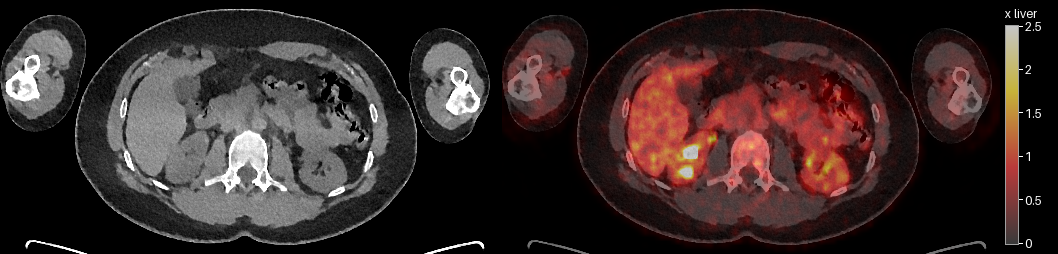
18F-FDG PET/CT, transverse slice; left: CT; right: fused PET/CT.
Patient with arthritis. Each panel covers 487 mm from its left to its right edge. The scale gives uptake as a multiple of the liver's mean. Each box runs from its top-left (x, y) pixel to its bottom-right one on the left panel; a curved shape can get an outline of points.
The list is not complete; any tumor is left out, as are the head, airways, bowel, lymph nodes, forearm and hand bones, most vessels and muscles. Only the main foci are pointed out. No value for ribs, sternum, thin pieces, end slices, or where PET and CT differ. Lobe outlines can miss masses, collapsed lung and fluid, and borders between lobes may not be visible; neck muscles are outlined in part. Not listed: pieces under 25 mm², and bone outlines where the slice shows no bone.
The slice passes through the abdomen.
Outlined structures:
- Gallbladder: (173, 74) to (198, 101); mean uptake 0.4 times the liver's
- Left kidney: (299, 151) to (346, 192); mean uptake 1.1 times the liver's
- Right kidney: (166, 133) to (208, 182); mean uptake 2.1 times the liver's
- Liver: (126, 59) to (212, 175); mean uptake on this slice 1.0 times the whole liver's mean
- Pancreas: (213, 90) to (254, 113); mean uptake 0.7 times the liver's
- Aorta: (252, 114) to (266, 130)
- Inferior vena cava: (221, 114) to (241, 130); mean uptake 0.6 times the liver's
- Left deep back muscles: (249, 191) to (316, 225); mean uptake 0.2 times the liver's
- Right deep back muscles: (175, 186) to (240, 222); mean uptake 0.2 times the liver's
- Left psoas: (271, 140) to (291, 177); mean uptake 0.2 times the liver's
- Right psoas: (206, 138) to (225, 173); mean uptake 0.1 times the liver's
- Vertebra: outline (245, 131) (258, 134) (264, 140) (268, 150) (266, 170) (272, 179) (286, 188) (286, 192) (277, 185) (262, 188) (253, 184) (258, 171) (248, 164) (237, 168) (235, 175) (240, 182) (231, 188) (220, 181) (204, 184) (206, 180) (227, 172) (230, 143); mean uptake 0.8 times the liver's
- Right ribs: (120, 98) to (126, 116) and (124, 151) to (133, 170) and (152, 180) to (166, 188)
- Left ribs: (369, 104) to (376, 120) and (365, 151) to (373, 170) and (329, 186) to (344, 196)
Increased uptake in or close to the right kidney lies at (177, 167) to (190, 177) and (181, 145) to (196, 158); highest among them: peak above 2.5 times the liver's mean, the top of the scale.